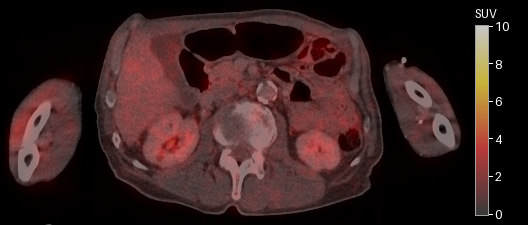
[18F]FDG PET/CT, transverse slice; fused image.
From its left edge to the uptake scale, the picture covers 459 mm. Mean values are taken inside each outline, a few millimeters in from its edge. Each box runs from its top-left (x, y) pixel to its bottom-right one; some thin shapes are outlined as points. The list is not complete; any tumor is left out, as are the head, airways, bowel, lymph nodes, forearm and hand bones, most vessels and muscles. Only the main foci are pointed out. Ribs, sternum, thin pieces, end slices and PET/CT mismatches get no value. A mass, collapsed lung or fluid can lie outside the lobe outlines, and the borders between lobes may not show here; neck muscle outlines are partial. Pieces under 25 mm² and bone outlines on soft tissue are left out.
Abdominal level.
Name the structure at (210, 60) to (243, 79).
Pancreas, SUVmean 1.7.
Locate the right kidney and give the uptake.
At (144, 113) to (198, 167); SUVmean 2.2.
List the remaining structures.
Aorta: (256, 82) to (277, 101); SUVmean 1.2
Vertebrae (parts of two levels): (233, 103) to (275, 178) and (214, 130) to (226, 142) and (219, 150) to (229, 165) and (225, 157) to (253, 198); SUVmean 1.4
Gallbladder: (150, 36) to (180, 84); SUVmean 1.5
Left rib: (351, 157) to (358, 164)
Inferior vena cava: (210, 80) to (237, 99); SUVmean 1.2
Right deep back muscles: (159, 166) to (229, 202); SUVmean 0.7
Left psoas: (273, 116) to (287, 156); SUVmean 1.1
Liver: (114, 33) to (180, 144); SUVmean 1.9
Left kidney: (296, 130) to (340, 169); SUVmean 2.3
Stomach: (227, 22) to (301, 56); SUVmean 0.3
Right ribs: (107, 99) to (112, 105) and (113, 133) to (120, 145) and (133, 160) to (146, 169)
Right psoas: (198, 123) to (212, 153); SUVmean 0.8
Left deep back muscles: (245, 166) to (320, 207); SUVmean 0.9